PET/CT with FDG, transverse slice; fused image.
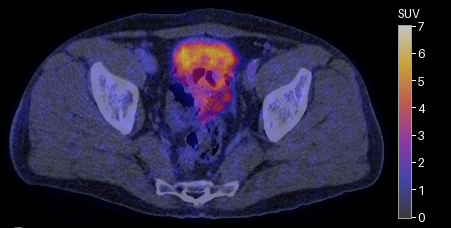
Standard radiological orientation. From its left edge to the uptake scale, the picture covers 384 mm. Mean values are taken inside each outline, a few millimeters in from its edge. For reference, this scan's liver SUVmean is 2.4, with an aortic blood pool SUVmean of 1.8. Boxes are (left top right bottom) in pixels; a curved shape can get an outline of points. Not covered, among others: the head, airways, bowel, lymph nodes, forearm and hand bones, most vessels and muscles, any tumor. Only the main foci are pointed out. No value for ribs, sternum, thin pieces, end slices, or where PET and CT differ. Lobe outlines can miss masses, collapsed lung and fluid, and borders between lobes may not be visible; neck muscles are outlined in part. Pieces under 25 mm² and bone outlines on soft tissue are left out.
Pelvis.
The urinary bladder is at (173 39 231 65), peak SUV 6.2 in this picture. Left external iliac or femoral artery at (249 57 260 67). Right external iliac or femoral artery: (135 48 145 56). Left external iliac vein: (243 65 256 89). Right external iliac vein: (141 54 157 72). The left gluteus maximus is at (235 148 362 204), SUVmean 0.4. Right gluteus maximus (32 139 156 201): SUVmean 0.4. The left gluteus medius is at (280 74 362 160), SUVmean 0.5. The right gluteus medius is at (32 71 86 144), SUVmean 0.6. The left gluteus minimus is at outline 318,71 328,74 324,115 313,126 295,135 295,128 314,98, SUVmean 0.5. Right gluteus minimus (66 67 106 126): SUVmean 0.7. The left iliopsoas is at (255 47 320 92), SUVmean 0.7. The right iliopsoas is at (83 39 142 81), SUVmean 0.6. The left ilium is at (263 68 310 141), SUVmean 1.0. Right ilium and acetabulum (91 62 137 133): SUVmean 1.0. Sacrum (157 179 237 204): SUVmean 0.6.
There is also increased uptake at (214 78 224 88) (peak SUV 4.6 in this picture).